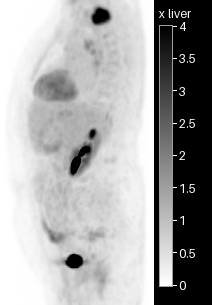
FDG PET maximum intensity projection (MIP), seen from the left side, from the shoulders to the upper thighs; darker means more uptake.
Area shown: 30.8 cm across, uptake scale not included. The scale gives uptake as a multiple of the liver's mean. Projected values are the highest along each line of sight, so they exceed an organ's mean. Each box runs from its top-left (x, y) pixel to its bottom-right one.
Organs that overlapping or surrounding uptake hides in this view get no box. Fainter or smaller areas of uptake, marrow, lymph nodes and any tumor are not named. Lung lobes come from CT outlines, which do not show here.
| Structure | Location | Uptake |
|---|---|---|
| heart | (32, 59) to (98, 105) | up to 2.4 x liver |
| liver | (25, 90) to (110, 163) | around 1.1 on the scale as projected |
| bladder | (57, 252) to (87, 270) | peak above the display maximum of 4 x liver |
| kidney region | (63, 129) to (103, 183) | peak above the display maximum of 4 x liver |
A focus of increased uptake lies at the level of the chest, at (88, 4) to (112, 27); peak above the display maximum of 4 x liver. A focus of increased uptake lies at the level of the chest, at (83, 39) to (91, 50); up to 2.0 x liver. Focal uptake at the level of the chest, at (89, 47) to (96, 55): up to 1.8 x liver.
Further areas of uptake project over the abdomen or pelvis at (49, 234) to (60, 243); up to 2.4 x liver.